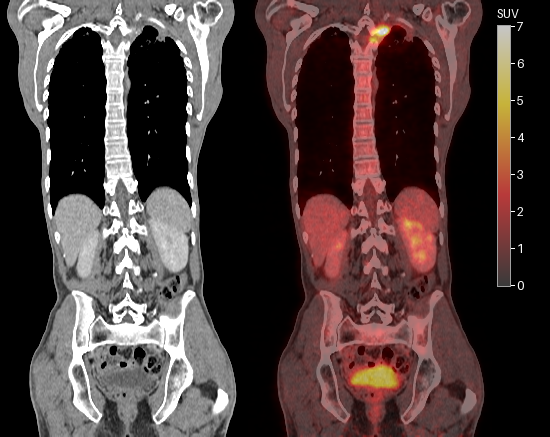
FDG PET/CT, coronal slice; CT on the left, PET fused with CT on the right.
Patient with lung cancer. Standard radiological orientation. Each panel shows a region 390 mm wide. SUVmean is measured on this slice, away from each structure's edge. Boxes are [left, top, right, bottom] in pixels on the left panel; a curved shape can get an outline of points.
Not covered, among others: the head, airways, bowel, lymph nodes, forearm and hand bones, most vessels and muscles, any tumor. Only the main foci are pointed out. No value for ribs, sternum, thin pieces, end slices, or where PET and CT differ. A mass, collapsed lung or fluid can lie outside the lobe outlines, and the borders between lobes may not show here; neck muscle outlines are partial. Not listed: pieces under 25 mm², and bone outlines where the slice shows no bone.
The plane lies in the back part of the trunk.
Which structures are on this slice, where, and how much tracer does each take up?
| Structure | Location | Uptake |
|---|---|---|
| left kidney | [149, 219, 187, 271] | mean SUV 2.7 |
| right kidney | [77, 231, 97, 275] | mean SUV 2.2 |
| liver | [54, 195, 100, 265] | mean SUV 1.9 |
| lower lobe of the left lung | [127, 60, 190, 205] | mean SUV 0.5 |
| lower lobe of the right lung | [48, 81, 105, 211] | mean SUV 0.4 |
| upper lobe of the left lung | [129, 28, 185, 83] | mean SUV 0.6 |
| upper lobe of the right lung | [48, 28, 104, 108] | mean SUV 0.4 |
| spleen | [146, 188, 189, 232] | mean SUV 1.8 |
| aorta | [126, 81, 130, 89] | - |
| left paraspinal muscles | [132, 246, 152, 301] and [123, 0, 137, 22] | mean SUV 0.9 |
| right paraspinal muscles | [99, 249, 120, 305] and [97, 0, 114, 22] | mean SUV 0.6 |
| left gluteus maximus | [218, 366, 229, 387] and [191, 426, 210, 436] | - |
| right gluteus maximus | [34, 353, 67, 436] | mean SUV 0.6 |
| left gluteus medius | [184, 300, 224, 380] | mean SUV 0.6 |
| right gluteus medius | [52, 294, 75, 348] | mean SUV 0.7 |
| left gluteus minimus | [187, 349, 196, 367] | - |
| left iliacus muscle | [166, 300, 173, 310] | - |
| left iliac bone, acetabulum and ischium | outline 185,291 194,293 184,309 181,324 182,350 191,369 191,380 181,390 177,404 172,412 165,419 156,423 153,419 153,414 162,406 165,379 171,359 170,354 163,348 165,330 160,320 160,315 175,317 179,312 179,302 | mean SUV 0.9 |
| right pelvic bone | [68, 291, 100, 423] | mean SUV 1.0 |
| sacrum | [88, 315, 163, 350] | mean SUV 1.3 |
| left clavicle | [165, 4, 175, 14] | - |
| right clavicle | [41, 0, 69, 16] | mean SUV 0.7 |
| left femur | [212, 388, 227, 413] | - |
| left humerus | [193, 0, 221, 27] | mean SUV 0.4 |
| left scapula | outline 188,15 192,15 196,23 208,28 205,39 208,68 203,88 203,106 200,119 198,119 197,114 201,112 202,106 202,73 195,41 188,29 and [174, 8, 183, 22] | mean SUV 1.0 |
| right scapula | outline 56,11 61,15 62,23 58,29 44,39 37,53 34,78 37,102 41,105 40,110 38,110 34,97 34,68 38,48 38,34 43,29 43,21 51,19 and [18, 0, 40, 18] | mean SUV 0.8 |
| vertebrae (parts of 17 levels) | [115, 6, 120, 14] and [136, 13, 139, 20] and [110, 17, 124, 27] and [98, 24, 112, 35] and [120, 28, 131, 35] and [104, 41, 124, 57] and [105, 60, 123, 74] and [105, 75, 122, 89] and [105, 90, 122, 106] and [105, 107, 124, 121] and [104, 126, 126, 140] and [104, 141, 128, 158] and [105, 158, 131, 177] and [123, 178, 133, 192] and [108, 180, 116, 194] and [127, 199, 136, 213] and [109, 201, 119, 217] and [131, 218, 147, 233] and [117, 219, 122, 226] and [102, 219, 116, 237] and [117, 229, 133, 250] and [134, 240, 139, 252] and [113, 242, 117, 252] and [121, 249, 131, 265] and [115, 266, 120, 273] and [135, 266, 139, 273] and [123, 272, 131, 286] and outline 126,294 128,294 128,297 134,304 141,306 140,312 138,312 135,308 132,308 128,303 115,310 117,304 124,299 and [109, 304, 112, 310] and [142, 304, 145, 310] and [149, 309, 154, 314] and [113, 311, 141, 322] | mean SUV 1.9 |
| right ribs | outline 90,23 97,26 97,31 82,25 78,29 75,29 69,37 66,37 56,48 58,41 68,30 81,26 82,24 and [101, 39, 105, 48] and [47, 58, 53, 70] and [44, 75, 49, 85] and [43, 90, 48, 100] and [44, 109, 48, 119] and [46, 128, 49, 140] and [47, 148, 50, 162] and [45, 176, 49, 190] and [104, 184, 106, 188] and [48, 203, 51, 217] and [54, 231, 59, 241] | - |
| left ribs | [155, 21, 161, 25] and [176, 41, 185, 53] and [125, 41, 128, 50] and [184, 58, 190, 68] and [186, 71, 192, 82] and [186, 86, 192, 97] and [186, 103, 191, 113] and [185, 122, 189, 134] and [186, 146, 189, 160] and [187, 173, 192, 187] and [134, 180, 136, 187] and [192, 203, 194, 215] and [192, 231, 194, 243] | - |
Increased uptake in or close to the left kidney lies at [157, 221, 162, 226]; SUV up to 4.5 here.
There is a focus of increased uptake in the chest, left of the midline, next to the upper lobe of the left lung and the spine (peak above the display maximum of SUV 7), at [120, 24, 142, 44].
There is increased uptake at [104, 366, 147, 387] (SUV up to 5.7 here).